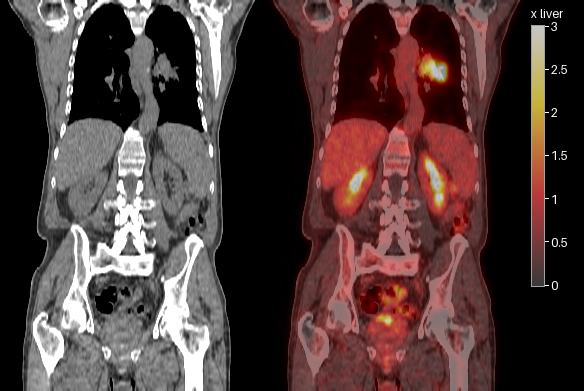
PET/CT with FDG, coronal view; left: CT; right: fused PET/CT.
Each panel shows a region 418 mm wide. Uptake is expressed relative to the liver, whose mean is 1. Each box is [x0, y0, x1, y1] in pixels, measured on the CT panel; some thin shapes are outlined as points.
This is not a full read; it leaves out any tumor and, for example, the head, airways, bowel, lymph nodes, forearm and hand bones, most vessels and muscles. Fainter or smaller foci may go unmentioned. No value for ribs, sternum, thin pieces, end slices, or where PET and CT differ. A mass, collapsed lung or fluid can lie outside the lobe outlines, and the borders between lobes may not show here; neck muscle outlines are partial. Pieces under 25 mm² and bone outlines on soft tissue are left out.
The plane lies in the back part of the trunk.
| Structure | Location | Uptake |
|---|---|---|
| bladder | [106, 316, 141, 331] | peak above the display maximum of 3 x liver |
| left kidney | [153, 153, 183, 212] | about 1.7 x liver |
| right kidney | [68, 172, 107, 215] | about 1.4 x liver |
| liver | [56, 119, 120, 190] | here 1.1 times the whole liver's mean |
| lower lobe of the left lung | [154, 81, 202, 130] | about 0.3 x liver |
| lower lobe of the right lung | [68, 56, 138, 130] | about 0.4 x liver |
| middle lobe of the right lung | [73, 69, 100, 99] | about 0.2 x liver |
| upper lobe of the left lung | [145, 6, 199, 115] | about 0.2 x liver |
| upper lobe of the right lung | [75, 3, 133, 71] | about 0.2 x liver |
| spleen | [158, 125, 211, 196] | about 0.8 x liver |
| aorta | [133, 38, 159, 130] | about 0.7 x liver |
| left gluteus medius | [195, 250, 220, 321] | about 0.3 x liver |
| right gluteus medius | [35, 231, 73, 312] | about 0.4 x liver |
| left gluteus minimus | [187, 272, 203, 324] | about 0.3 x liver |
| right gluteus minimus | outline 69,269 72,269 72,281 69,285 69,290 61,303 60,309 57,309 56,312 51,312 | - |
| left iliopsoas muscle | [167, 247, 186, 277] | about 0.3 x liver |
| left psoas muscle | [154, 210, 166, 243] and [146, 169, 154, 196] | - |
| right psoas muscle | [103, 169, 116, 199] and [96, 213, 101, 221] | - |
| left iliac bone and acetabulum | outline 191,235 196,235 202,241 203,246 198,250 187,278 185,302 188,315 170,315 160,325 157,337 153,337 154,328 165,299 165,282 168,282 169,278 175,278 184,268 187,262 185,241 | about 0.5 x liver |
| left ischiopubic ramus | [130, 350, 140, 362] | - |
| right iliac bone and acetabulum | [63, 225, 93, 331] | about 0.6 x liver |
| right ischiopubic ramus | [102, 347, 110, 359] | - |
| sacrum | [90, 244, 152, 274] | about 0.8 x liver |
| left clavicle | [189, 0, 197, 2] | - |
| right clavicle | [76, 0, 86, 8] | - |
| left femur | [160, 313, 209, 390] | about 0.3 x liver |
| right femur | [33, 307, 86, 377] | about 0.3 x liver |
| left humerus | [209, 0, 230, 18] | about 0.1 x liver |
| right humerus | [38, 0, 66, 27] | about 0.2 x liver |
| left scapula | outline 198,0 204,0 206,5 209,6 212,15 220,16 222,19 219,44 220,80 217,96 215,96 209,34 201,16 192,15 191,12 191,3 197,3 | about 0.4 x liver |
| right scapula | outline 67,13 68,21 66,27 64,28 64,30 61,30 60,33 54,33 52,28 55,28 56,25 61,25 62,22 65,21 and [73, 6, 82, 18] | - |
| vertebrae (parts of 10 levels) | [119, 0, 135, 5] and [140, 0, 150, 5] and [130, 13, 145, 30] and [133, 31, 140, 33] and [126, 128, 138, 134] and [120, 138, 144, 155] and [118, 156, 143, 174] and [117, 181, 123, 193] and [136, 181, 142, 193] and outline 119,194 121,194 120,205 122,210 125,209 125,206 129,206 130,203 135,210 136,197 140,197 141,200 152,200 153,205 150,206 150,209 138,210 136,224 133,224 130,215 126,216 126,221 123,224 120,224 120,210 117,209 117,206 109,205 108,209 105,209 104,205 105,200 116,200 and [122, 200, 124, 205] and [115, 213, 119, 224] and outline 140,213 144,222 155,222 155,224 152,227 143,227 141,224 138,237 135,237 132,230 127,230 124,240 120,240 120,228 123,228 127,222 137,225 and [114, 231, 124, 246] and [133, 231, 154, 246] | about 0.8 x liver |
| right ribs | [91, 0, 108, 12] and [125, 9, 127, 15] and [78, 22, 83, 33] and [73, 41, 76, 49] and [70, 56, 73, 65] and [68, 72, 72, 80] and [67, 88, 72, 96] and [66, 103, 69, 115] and [60, 125, 64, 137] and [54, 147, 57, 159] and [51, 178, 54, 187] | - |
| left ribs | [148, 9, 152, 15] and [187, 16, 193, 30] and [195, 38, 198, 46] and [196, 50, 200, 62] and [196, 66, 201, 77] and [196, 81, 201, 93] and [198, 97, 202, 108] and [202, 119, 206, 130] and [209, 144, 212, 155] and [210, 185, 213, 193] | - |
Increased uptake in or close to the bladder lies at [114, 316, 125, 321]; peak above the display maximum of 3 x liver. On PET there is increased uptake at [161, 160, 177, 205], in or next to the left kidney (peak above the display maximum of 3 x liver). Increased uptake in or close to the right kidney lies at [84, 169, 100, 193]; peak above the display maximum of 3 x liver.
There is a focus of increased uptake in the chest, left of the midline, next to the upper lobe of the left lung and the lower lobe of the left lung (peak above the display maximum of 3 x liver), at [153, 56, 182, 83].